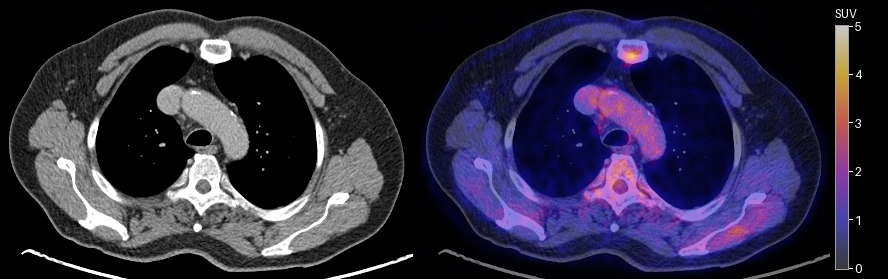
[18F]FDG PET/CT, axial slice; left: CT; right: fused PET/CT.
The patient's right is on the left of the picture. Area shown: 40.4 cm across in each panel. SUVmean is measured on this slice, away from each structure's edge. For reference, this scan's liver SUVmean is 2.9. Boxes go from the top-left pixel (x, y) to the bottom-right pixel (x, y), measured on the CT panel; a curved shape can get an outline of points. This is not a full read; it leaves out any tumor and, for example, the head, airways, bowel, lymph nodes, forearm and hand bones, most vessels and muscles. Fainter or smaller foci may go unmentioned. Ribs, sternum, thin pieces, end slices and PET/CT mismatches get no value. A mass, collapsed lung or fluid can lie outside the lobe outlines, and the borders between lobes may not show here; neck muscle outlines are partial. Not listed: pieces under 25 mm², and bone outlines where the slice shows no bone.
Chest.
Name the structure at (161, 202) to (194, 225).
Right deep back muscles, SUVmean 1.1.
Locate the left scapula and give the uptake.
Outline (339, 192) (346, 193) (347, 198) (342, 203) (331, 204) (320, 222) (298, 233) (290, 242) (290, 252) (262, 253) (265, 248) (317, 221) (324, 214) (329, 199); SUVmean 1.7.
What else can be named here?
Sternum: (200, 40) to (231, 63)
Right upper lobe: (96, 48) to (192, 196); SUVmean 0.5, well below the liver
Right ribs: (89, 119) to (97, 147) and (93, 171) to (120, 201) and (175, 171) to (186, 186)
Left upper lobe: (215, 57) to (316, 205); SUVmean 0.5, well below the liver
Vertebrae (parts of two levels): (170, 156) to (234, 213) and (193, 223) to (200, 230); SUVmean 2.2
Right scapula: outline (60, 158) (73, 163) (75, 185) (82, 196) (95, 209) (118, 221) (126, 230) (126, 238) (105, 224) (91, 228) (80, 224) (79, 221) (86, 216) (86, 208) (74, 189) (71, 175) (58, 165); SUVmean 1.2
Aorta: (183, 91) to (248, 158); SUVmean 2.1, below the liver
Left lower lobe: (260, 203) to (274, 207)
Left deep back muscles: (206, 206) to (237, 228); SUVmean 1.3
Left ribs: (317, 122) to (323, 165) and outline (223, 176) (245, 200) (267, 213) (285, 208) (304, 197) (306, 199) (286, 218) (266, 219) (258, 215) (257, 210) (254, 212) (239, 205) (222, 186)